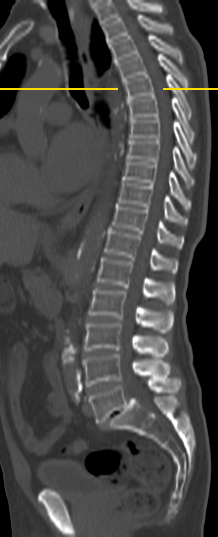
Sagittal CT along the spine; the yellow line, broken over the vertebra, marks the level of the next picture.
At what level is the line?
The line crosses the T5 vertebral body.
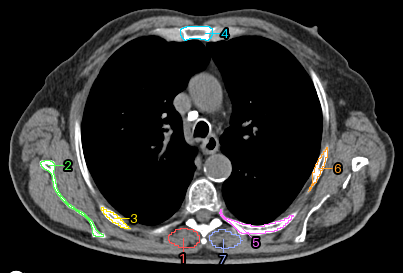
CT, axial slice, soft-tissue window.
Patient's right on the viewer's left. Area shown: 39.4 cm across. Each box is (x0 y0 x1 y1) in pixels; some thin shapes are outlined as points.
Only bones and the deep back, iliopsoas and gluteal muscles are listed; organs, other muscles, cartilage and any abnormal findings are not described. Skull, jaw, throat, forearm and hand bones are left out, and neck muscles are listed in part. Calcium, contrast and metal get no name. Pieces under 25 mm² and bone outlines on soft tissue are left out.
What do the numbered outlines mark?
1: right deep back muscles
2: right scapula
3: right 5th rib
4: sternum
5: left 6th rib
6: left 5th rib
7: left deep back muscles
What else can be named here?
T5 vertebra: (188 180 217 213) and (186 220 220 236)
Left 4th rib: (312 72 328 120)
Right 4th rib: outline 77,123 86,173 93,190 87,185 78,162 77,138 75,137
Left scapula: (297 194 329 241) and (352 157 367 171) and (343 174 350 188)